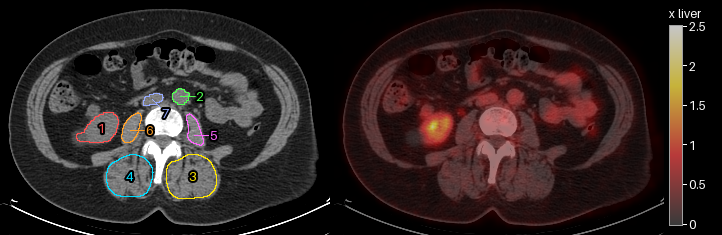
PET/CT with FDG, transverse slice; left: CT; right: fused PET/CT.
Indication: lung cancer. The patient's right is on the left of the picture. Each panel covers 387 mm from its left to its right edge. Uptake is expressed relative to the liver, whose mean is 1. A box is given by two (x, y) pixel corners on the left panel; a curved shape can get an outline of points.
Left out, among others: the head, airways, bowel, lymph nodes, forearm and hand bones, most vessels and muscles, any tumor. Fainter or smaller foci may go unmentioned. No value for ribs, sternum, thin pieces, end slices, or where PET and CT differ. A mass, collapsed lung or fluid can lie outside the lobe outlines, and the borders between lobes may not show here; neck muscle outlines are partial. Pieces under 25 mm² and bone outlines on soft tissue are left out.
Abdominal level.
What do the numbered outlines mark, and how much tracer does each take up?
1: right kidney, mean uptake 1.2 times the liver's
2: aorta, mean uptake 0.7 times the liver's
3: left deep back muscles, mean uptake 0.2 times the liver's
4: right deep back muscles, mean uptake 0.2 times the liver's
5: left psoas, mean uptake 0.2 times the liver's
6: right psoas, mean uptake 0.3 times the liver's
7: inferior vena cava
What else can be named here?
Vertebrae (parts of two levels): (146, 107)-(182, 136) and outline (152, 143) (161, 154) (171, 145) (175, 149) (175, 153) (169, 155) (162, 166) (159, 182) (154, 181) (156, 159) (148, 151) and (142, 144)-(147, 153); mean uptake 0.5 times the liver's